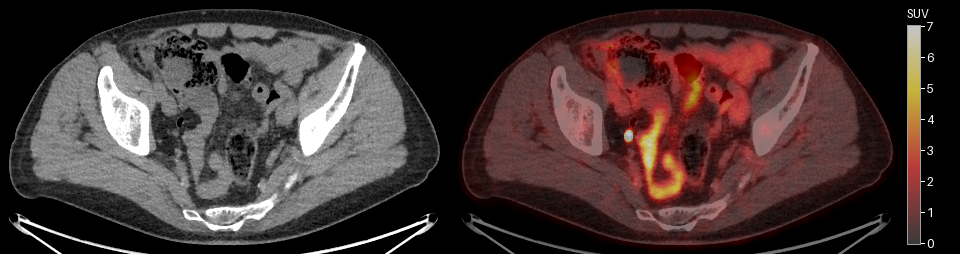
[18F]FDG PET/CT, transverse slice; left: CT; right: fused PET/CT.
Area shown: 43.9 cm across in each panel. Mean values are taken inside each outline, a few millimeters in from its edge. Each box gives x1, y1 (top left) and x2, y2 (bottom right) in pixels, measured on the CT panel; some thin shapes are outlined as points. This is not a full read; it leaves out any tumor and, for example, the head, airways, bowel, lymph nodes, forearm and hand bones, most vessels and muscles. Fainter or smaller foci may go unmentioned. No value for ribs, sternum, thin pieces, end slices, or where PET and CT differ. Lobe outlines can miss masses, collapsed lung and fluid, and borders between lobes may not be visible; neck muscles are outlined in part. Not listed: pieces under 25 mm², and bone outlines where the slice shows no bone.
The slice passes through the pelvis.
The left external iliac artery is at x1=288 y1=93 x2=295 y2=108. Right external iliac artery: x1=153 y1=77 x2=165 y2=98. Left external iliac vein, x1=276 y1=103 x2=294 y2=125, mean SUV 2.5. The right external iliac vein is at x1=160 y1=94 x2=175 y2=115. Left gluteus maximus outline 392,151 400,152 402,159 389,173 325,199 284,222 270,219 277,206 315,178 365,155: mean SUV 0.7. Right gluteus maximus, outline 40,134 64,148 111,158 157,182 178,208 181,221 168,222 139,203 105,188 43,175 36,166 34,154 35,141, mean SUV 0.7. The left gluteus medius is at x1=318 y1=69 x2=400 y2=167, mean SUV 0.7. Right gluteus medius, x1=39 y1=68 x2=83 y2=148, mean SUV 0.7. Left gluteus minimus outline 363,61 376,68 367,100 347,128 330,140 331,131 353,99 359,66: mean SUV 0.8. Right gluteus minimus outline 87,63 94,68 92,93 95,107 114,143 95,133 81,111 77,87 81,70: mean SUV 0.7. The left iliopsoas muscle is at x1=296 y1=53 x2=350 y2=113, mean SUV 0.6. Right iliopsoas muscle, x1=102 y1=53 x2=153 y2=105, mean SUV 0.7. Left iliac bone, outline 358,43 365,50 345,111 316,150 307,155 301,146 300,125 335,93 and x1=287 y1=178 x2=294 y2=187, mean SUV 0.8. Right iliac bone, x1=98 y1=66 x2=148 y2=154, mean SUV 1.0. The sacrum is at x1=184 y1=199 x2=273 y2=229, mean SUV 0.7.
There is also increased uptake at x1=187 y1=119 x2=206 y2=171, x1=198 y1=173 x2=228 y2=197, x1=235 y1=81 x2=246 y2=105, x1=171 y1=130 x2=179 y2=141 and x1=212 y1=157 x2=218 y2=165 (brightest of these: peak above the display maximum of SUV 7), outside the named organs.